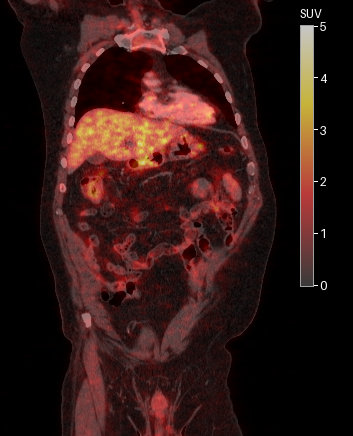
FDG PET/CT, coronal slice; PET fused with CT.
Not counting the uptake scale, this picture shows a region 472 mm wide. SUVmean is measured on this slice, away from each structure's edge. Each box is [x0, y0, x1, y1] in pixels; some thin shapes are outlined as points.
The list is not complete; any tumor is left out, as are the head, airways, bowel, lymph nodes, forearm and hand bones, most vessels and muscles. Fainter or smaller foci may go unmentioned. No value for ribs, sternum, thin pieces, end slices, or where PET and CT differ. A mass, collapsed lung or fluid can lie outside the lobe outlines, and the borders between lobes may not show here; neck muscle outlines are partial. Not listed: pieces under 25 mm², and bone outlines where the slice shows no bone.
The plane lies in the front part of the trunk.
Structures:
Gallbladder: [86, 152, 104, 164]; SUVmean about 1.0
Liver: [68, 108, 187, 173]; SUVmean about 2.5
Right lower lobe: [74, 103, 93, 124]
Right middle lobe: [77, 88, 140, 111]; SUVmean about 0.4
Left upper lobe: outline 173,54 187,56 212,75 219,84 229,105 235,126 229,122 224,112 211,102 207,95 188,85 182,79 173,76 167,70 164,58; SUVmean about 0.4
Right upper lobe: [80, 48, 150, 90]; SUVmean about 0.4
Stomach: [167, 134, 199, 160] and [127, 151, 166, 169]; SUVmean about 1.6; in or next to it: peak SUV 4.4 in this picture
Right atrium: [138, 92, 157, 115]; SUVmean about 1.8
Right ventricle: [156, 86, 212, 124]; SUVmean about 1.6
Aorta: [145, 80, 154, 85]
Right ilium: [82, 313, 89, 326]
Sternum: [131, 29, 165, 52]
Right ribs: [115, 35, 122, 45] and [97, 48, 103, 55] and [82, 63, 89, 70] and [74, 79, 80, 88] and [71, 97, 76, 106] and [68, 116, 74, 125] and [67, 133, 71, 142] and [61, 158, 66, 166] and [60, 183, 64, 190]
Left ribs: [183, 48, 186, 53] and [197, 60, 205, 67] and [214, 73, 221, 82] and [225, 92, 230, 102] and [235, 113, 238, 123] and [241, 136, 246, 149] and [248, 161, 252, 164]